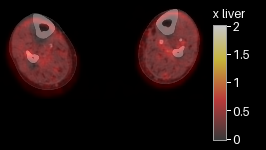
[18F]FDG PET/CT, axial slice; PET fused with CT.
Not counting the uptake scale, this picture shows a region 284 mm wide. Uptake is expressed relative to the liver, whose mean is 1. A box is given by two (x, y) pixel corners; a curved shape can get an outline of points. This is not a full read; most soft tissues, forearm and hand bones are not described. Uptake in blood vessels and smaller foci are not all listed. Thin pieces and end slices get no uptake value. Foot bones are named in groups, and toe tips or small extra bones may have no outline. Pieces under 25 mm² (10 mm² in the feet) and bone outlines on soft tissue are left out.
The slice passes through the lower legs.
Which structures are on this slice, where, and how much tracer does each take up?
Structures:
- Left fibula: (173, 46)-(183, 56)
- Right fibula: (26, 51)-(38, 62)
- Left tibia: (156, 9)-(177, 34); mean uptake 0.2 times the liver's
- Right tibia: (33, 14)-(54, 38); mean uptake 0.2 times the liver's